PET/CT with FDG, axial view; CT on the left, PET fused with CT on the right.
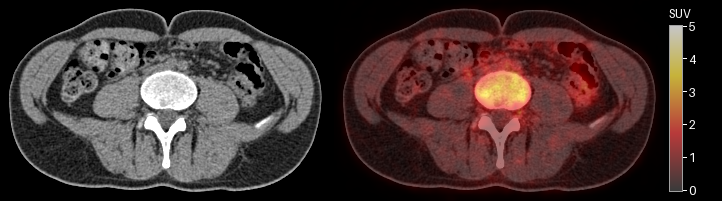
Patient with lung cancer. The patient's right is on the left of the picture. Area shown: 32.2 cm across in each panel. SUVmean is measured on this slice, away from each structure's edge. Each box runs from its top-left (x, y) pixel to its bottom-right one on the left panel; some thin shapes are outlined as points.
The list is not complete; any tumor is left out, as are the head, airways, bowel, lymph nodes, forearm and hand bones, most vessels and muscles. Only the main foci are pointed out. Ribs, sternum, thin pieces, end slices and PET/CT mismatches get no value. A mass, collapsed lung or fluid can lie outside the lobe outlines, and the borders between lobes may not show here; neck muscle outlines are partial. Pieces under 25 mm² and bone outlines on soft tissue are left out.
Abdominal level.
The left common iliac artery is at (178, 61) to (188, 69). Right common iliac artery at (166, 58) to (176, 66). Left deep back muscles, (174, 130) to (237, 178), SUVmean 0.7. The right deep back muscles are at (95, 128) to (159, 177), SUVmean 0.7. The left psoas is at (198, 79) to (236, 120), SUVmean 0.7. Right psoas, (94, 78) to (139, 115), SUVmean 0.7. The left ilium is at (255, 116) to (273, 127). The vertebra is at (140, 72) to (196, 109) and outline (149, 116) (156, 119) (165, 133) (178, 119) (184, 121) (184, 129) (175, 132) (168, 144) (167, 168) (163, 166) (165, 153) (160, 138) (153, 129) (145, 127), SUVmean 2.8.